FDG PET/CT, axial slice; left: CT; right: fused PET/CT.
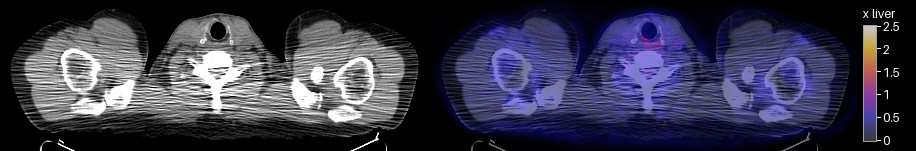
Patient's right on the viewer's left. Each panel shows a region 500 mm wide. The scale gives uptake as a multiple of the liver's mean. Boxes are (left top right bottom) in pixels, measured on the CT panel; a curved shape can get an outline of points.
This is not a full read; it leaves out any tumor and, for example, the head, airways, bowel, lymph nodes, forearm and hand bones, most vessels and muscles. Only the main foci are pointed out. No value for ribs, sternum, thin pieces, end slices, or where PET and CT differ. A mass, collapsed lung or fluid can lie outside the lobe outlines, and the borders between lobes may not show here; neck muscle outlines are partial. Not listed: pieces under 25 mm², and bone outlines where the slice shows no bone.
The slice passes through the lower neck.
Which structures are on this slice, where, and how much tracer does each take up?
Left deep back muscles (part), (224 86 242 108), mean uptake 0.3 times the liver's. Right deep back muscles (part) (184 82 206 106): mean uptake 0.4 times the liver's. Left clavicle (292 80 322 108): mean uptake 0.3 times the liver's. The right clavicle is at (105 81 132 106), mean uptake 0.3 times the liver's. The left humerus is at (334 57 374 104), mean uptake 0.3 times the liver's. Right humerus (61 49 100 94): mean uptake 0.4 times the liver's. Left scapula (328 101 359 120) and (311 67 322 82): mean uptake 0.4 times the liver's. The right scapula is at (74 94 105 113), mean uptake 0.4 times the liver's. Cervical vertebrae (parts of two levels): (208 51 227 58) and outline 206,55 212,59 230,59 230,65 221,63 207,68 207,72 215,80 219,80 230,68 248,65 233,80 225,82 219,88 218,106 214,106 212,87 202,76 193,73 194,66 188,59 202,64.